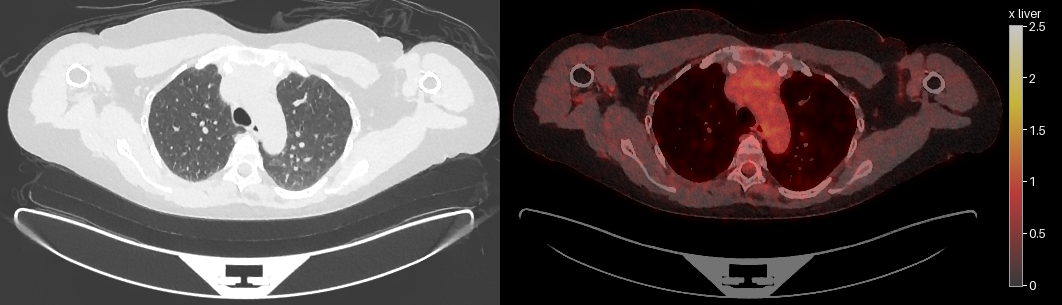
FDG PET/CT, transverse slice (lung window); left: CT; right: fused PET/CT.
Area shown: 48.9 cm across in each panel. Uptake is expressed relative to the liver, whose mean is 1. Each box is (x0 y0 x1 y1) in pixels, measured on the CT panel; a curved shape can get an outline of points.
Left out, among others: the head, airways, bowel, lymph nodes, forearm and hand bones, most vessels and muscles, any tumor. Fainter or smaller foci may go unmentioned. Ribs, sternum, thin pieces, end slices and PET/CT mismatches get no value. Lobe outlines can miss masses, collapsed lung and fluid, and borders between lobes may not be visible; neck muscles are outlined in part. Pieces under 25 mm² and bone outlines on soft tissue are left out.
Chest.
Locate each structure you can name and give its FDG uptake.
| Structure | Location | Uptake |
|---|---|---|
| left upper lobe | (261 71 352 190) | mean uptake 0.2 times the liver's |
| right upper lobe | (147 62 243 182) | mean uptake 0.2 times the liver's |
| aorta | (243 87 286 153) | mean uptake 0.8 times the liver's |
| left deep back muscles | (245 185 271 199) | mean uptake 0.4 times the liver's |
| right deep back muscles | (209 182 236 198) | mean uptake 0.3 times the liver's |
| left clavicle | (273 62 283 73) | - |
| right clavicle | (224 62 231 70) | - |
| left humerus | (419 71 441 93) | mean uptake 0.1 times the liver's |
| right humerus | (66 62 90 86) | mean uptake 0.1 times the liver's |
| left scapula | outline 364,160 368,162 368,169 363,175 353,179 344,185 342,189 331,193 326,192 326,190 342,186 356,165 | - |
| right scapula | outline 118,140 127,142 131,155 143,173 157,185 168,186 170,192 157,189 147,182 134,163 121,155 117,147 | - |
| sternum | (229 46 276 65) | - |
| vertebrae (parts of two levels) | (241 136 252 141) and (226 142 259 192) | mean uptake 0.6 times the liver's |
| right ribs | (196 54 208 68) and (171 65 185 79) and (146 92 154 104) and (142 115 147 133) and (151 148 162 168) and (226 159 230 168) | - |
| left ribs | (297 65 307 76) and (322 75 333 85) and (345 97 355 108) and (353 118 359 131) and (342 140 352 159) and outline 322,180 324,182 310,196 303,196 302,198 286,198 275,190 277,188 285,191 302,191 | - |